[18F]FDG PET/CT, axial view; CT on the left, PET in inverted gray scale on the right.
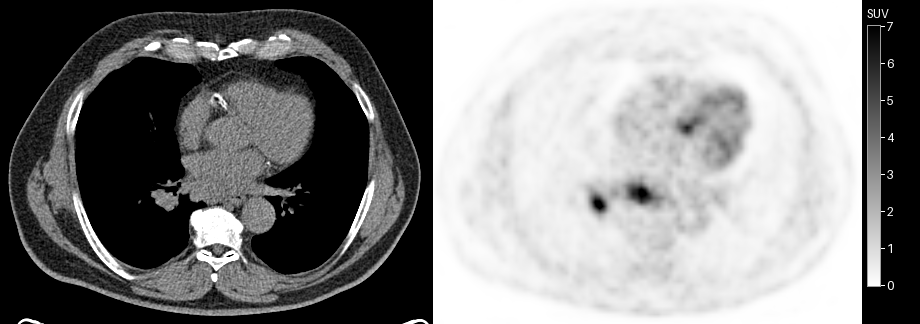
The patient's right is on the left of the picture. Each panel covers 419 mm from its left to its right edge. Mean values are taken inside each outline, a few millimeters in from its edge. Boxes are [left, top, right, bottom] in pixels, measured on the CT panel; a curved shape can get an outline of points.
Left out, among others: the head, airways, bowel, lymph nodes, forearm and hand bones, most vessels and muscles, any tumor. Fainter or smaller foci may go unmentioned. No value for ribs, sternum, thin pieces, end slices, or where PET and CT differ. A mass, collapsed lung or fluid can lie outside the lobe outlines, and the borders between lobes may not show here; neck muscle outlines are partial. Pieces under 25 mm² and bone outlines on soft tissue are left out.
Thoracic level.
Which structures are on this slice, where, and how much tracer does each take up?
On this slice:
Left lower lobe: [252, 142, 368, 273]; SUVmean 0.5
Right lower lobe: [76, 146, 202, 268]; SUVmean 0.5
Right middle lobe: [76, 58, 200, 168]; SUVmean 0.4
Left upper lobe: [277, 57, 368, 174]; SUVmean 0.2
Myocardium: outline 281,92 305,94 313,102 316,112 308,145 297,161 285,167 273,165 267,157 283,154 297,142 304,124 301,106 296,102 284,104 259,136 247,128 247,122 270,98; SUVmean 3.2
Left atrium: [193, 148, 265, 190]; SUVmean 1.3
Right atrium: [177, 95, 209, 145]; SUVmean 1.5
Left ventricle: [244, 103, 303, 156]; SUVmean 2.4
Right ventricle: [210, 78, 283, 122]; SUVmean 1.6
Aorta: [243, 197, 276, 233] and [204, 119, 239, 150]; SUVmean 1.4
Left deep back muscles: [221, 265, 269, 293]; SUVmean 0.9
Right deep back muscles: [160, 263, 209, 293]; SUVmean 0.9
Sternum: [218, 46, 237, 58]
Vertebrae (parts of two levels): [192, 208, 240, 245] and [197, 252, 237, 268] and [212, 274, 216, 281]; SUVmean 1.2
Right ribs: [67, 94, 82, 133] and outline 75,197 85,212 95,238 120,268 135,278 124,278 116,273 96,253 76,211 and [195, 239, 199, 248]
Left ribs: [355, 85, 373, 121] and outline 370,183 373,183 373,190 368,207 353,239 340,254 346,245 347,234 354,222 364,192 and [236, 240, 241, 254]
There is a focus of increased uptake in the right lung field, in or next to the right lower lobe (peak above SUV 7, the top of the scale), at [157, 192, 174, 213]. A focus of increased uptake lies in the chest, near the midline, at [193, 189, 226, 204]; peak SUV 6.3 in this picture.